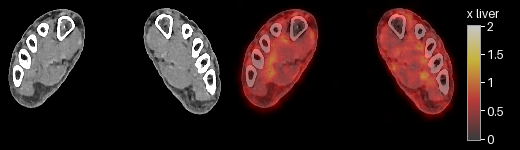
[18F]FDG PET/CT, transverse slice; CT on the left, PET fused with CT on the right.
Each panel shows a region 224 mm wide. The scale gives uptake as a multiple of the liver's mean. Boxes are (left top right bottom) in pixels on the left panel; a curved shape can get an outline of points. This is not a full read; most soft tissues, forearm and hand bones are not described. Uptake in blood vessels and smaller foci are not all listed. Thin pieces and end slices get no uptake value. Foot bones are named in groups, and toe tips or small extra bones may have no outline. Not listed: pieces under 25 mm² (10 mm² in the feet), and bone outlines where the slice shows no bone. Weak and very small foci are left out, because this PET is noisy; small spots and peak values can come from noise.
The slice passes through the ankles or feet.
Left metatarsal bones outline 183,23 191,26 194,36 202,40 203,49 209,55 209,63 216,73 213,94 207,91 203,75 198,72 197,61 192,55 192,40 186,39 181,32 and (155 13 173 39): mean uptake 0.3 times the liver's. Right metatarsal bones, outline 40,23 48,24 47,34 37,38 37,49 31,53 30,66 24,70 17,86 12,79 12,69 17,63 18,52 and (57 15 74 40), mean uptake 0.3 times the liver's.